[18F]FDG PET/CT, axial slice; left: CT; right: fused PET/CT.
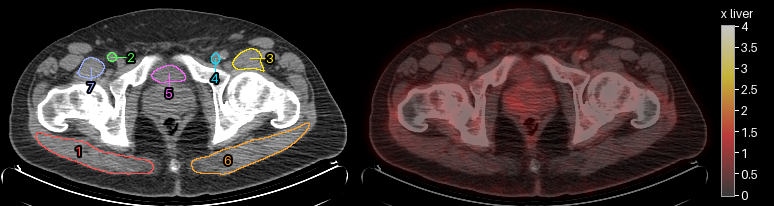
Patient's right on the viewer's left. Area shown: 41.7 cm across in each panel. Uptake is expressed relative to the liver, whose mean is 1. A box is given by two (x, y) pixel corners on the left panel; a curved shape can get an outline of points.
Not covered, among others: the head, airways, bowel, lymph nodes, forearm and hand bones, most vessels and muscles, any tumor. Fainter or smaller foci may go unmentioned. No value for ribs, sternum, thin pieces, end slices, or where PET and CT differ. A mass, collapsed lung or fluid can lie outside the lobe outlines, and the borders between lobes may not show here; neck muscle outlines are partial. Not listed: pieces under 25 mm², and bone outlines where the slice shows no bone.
Pelvic level.
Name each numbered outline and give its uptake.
1: right gluteus maximus, mean uptake 0.3 times the liver's
2: right femoral artery
3: left iliopsoas, mean uptake 0.3 times the liver's
4: left femoral vein
5: urinary bladder, peak uptake 0.8 times the liver's mean
6: left gluteus maximus, mean uptake 0.2 times the liver's
7: right iliopsoas, mean uptake 0.4 times the liver's
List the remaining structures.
Left femoral artery: (219, 50)-(227, 59)
Right femoral vein: (117, 58)-(124, 66)
Left acetabulum, superior pubic ramus and ischium: outline (183, 56) (189, 56) (202, 66) (226, 73) (229, 78) (221, 93) (222, 102) (253, 116) (231, 136) (215, 144) (212, 144) (216, 127) (212, 88) (208, 83) (194, 78); mean uptake 0.4 times the liver's
Right acetabulum, superior pubic ramus and ischium: outline (146, 57) (153, 57) (153, 61) (145, 79) (135, 86) (129, 85) (125, 91) (124, 128) (128, 144) (123, 146) (104, 142) (100, 132) (89, 122) (115, 106) (111, 83) (134, 69); mean uptake 0.5 times the liver's
Coccyx or lowest sacrum: (171, 162)-(176, 170)
Left femur: (228, 72)-(299, 128); mean uptake 0.3 times the liver's
Right femur: (37, 83)-(108, 131); mean uptake 0.4 times the liver's